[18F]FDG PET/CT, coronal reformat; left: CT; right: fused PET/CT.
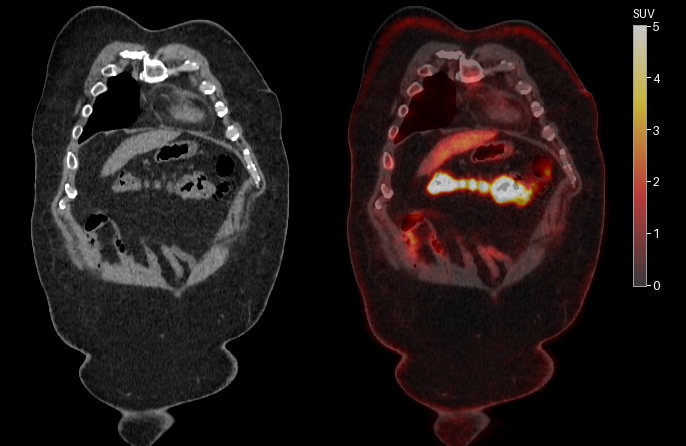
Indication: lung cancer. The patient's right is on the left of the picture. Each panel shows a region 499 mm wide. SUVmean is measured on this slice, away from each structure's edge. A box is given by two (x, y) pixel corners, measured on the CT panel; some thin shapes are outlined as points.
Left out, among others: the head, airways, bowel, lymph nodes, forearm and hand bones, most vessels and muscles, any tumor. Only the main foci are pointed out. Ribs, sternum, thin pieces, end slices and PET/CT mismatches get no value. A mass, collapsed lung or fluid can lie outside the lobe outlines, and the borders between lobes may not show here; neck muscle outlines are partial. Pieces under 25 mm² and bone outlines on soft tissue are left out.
The plane lies in the front part of the trunk.
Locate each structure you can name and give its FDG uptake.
Liver outline (150, 131) (177, 131) (179, 134) (158, 148) (136, 153) (120, 169) (107, 176) (101, 176) (101, 170) (108, 157) (124, 140) (130, 136) (149, 133): SUVmean 2.0. Right middle lobe (79, 89)-(139, 141): SUVmean 0.3. Right upper lobe at (107, 73)-(137, 92). The stomach is at (155, 142)-(196, 162), SUVmean 0.8. The right ventricle is at (173, 101)-(199, 120). Sternum: (142, 52)-(166, 81). The right ribs are at (102, 65)-(114, 76) and (91, 82)-(106, 95) and (82, 105)-(91, 116) and (73, 126)-(81, 137) and (67, 152)-(75, 167). Left rib at (221, 103)-(226, 114).
There is also increased uptake at (174, 177)-(213, 202) and (152, 180)-(171, 191) (highest among them: peak above SUV 5, the top of the scale), outside the named organs. Uptake is also increased at (112, 173)-(150, 193) (peak above SUV 5, the top of the scale).